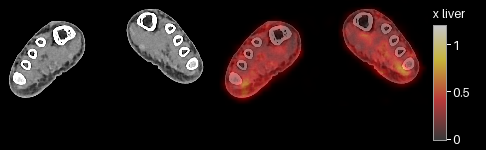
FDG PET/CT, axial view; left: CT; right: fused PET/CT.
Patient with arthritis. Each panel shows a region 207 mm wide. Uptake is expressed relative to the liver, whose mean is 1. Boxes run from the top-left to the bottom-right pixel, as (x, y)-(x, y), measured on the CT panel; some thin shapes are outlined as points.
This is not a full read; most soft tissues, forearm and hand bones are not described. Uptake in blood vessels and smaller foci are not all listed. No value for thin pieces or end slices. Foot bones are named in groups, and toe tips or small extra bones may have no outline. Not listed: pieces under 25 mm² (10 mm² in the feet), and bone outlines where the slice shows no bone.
The slice passes through the ankles or feet.
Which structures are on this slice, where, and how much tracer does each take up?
Structures:
- Left metatarsal bones: (137, 13)-(157, 30) and (164, 24)-(189, 56) and (186, 57)-(199, 69); mean uptake 0.1 times the liver's
- Right metatarsal bones: (52, 25)-(76, 46) and (20, 48)-(36, 70) and (12, 71)-(25, 84) and (35, 38)-(45, 47); mean uptake 0.1 times the liver's